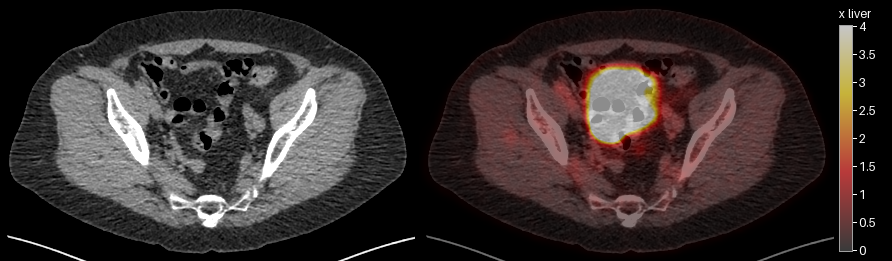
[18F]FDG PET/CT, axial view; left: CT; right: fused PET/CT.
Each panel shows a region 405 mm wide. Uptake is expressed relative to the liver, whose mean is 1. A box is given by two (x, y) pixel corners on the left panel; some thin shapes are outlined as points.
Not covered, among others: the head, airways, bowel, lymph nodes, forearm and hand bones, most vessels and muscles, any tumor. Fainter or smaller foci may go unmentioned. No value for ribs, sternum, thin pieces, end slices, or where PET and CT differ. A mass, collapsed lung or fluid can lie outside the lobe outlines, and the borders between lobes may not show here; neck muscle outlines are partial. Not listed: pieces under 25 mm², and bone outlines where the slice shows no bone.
Pelvis.
Left iliac artery: (243, 104)-(256, 119). Right iliac artery at (135, 81)-(151, 96). Left iliac vein at (252, 115)-(265, 131). Right iliac vein at (149, 97)-(162, 119). The left gluteus maximus is at outline (342, 161) (347, 163) (345, 173) (319, 193) (280, 208) (264, 219) (249, 217) (249, 207) (274, 190) (307, 180), about 0.3 x liver. Right gluteus maximus, outline (63, 152) (84, 166) (103, 170) (162, 198) (173, 210) (174, 219) (161, 222) (75, 182) (61, 166), about 0.3 x liver. Left gluteus medius outline (349, 81) (356, 84) (361, 99) (354, 113) (353, 131) (345, 151) (297, 173) (283, 174) (298, 149) (325, 125) (334, 108) (338, 89): about 0.3 x liver. Right gluteus medius, outline (55, 86) (65, 87) (73, 93) (94, 131) (139, 169) (137, 179) (115, 173) (107, 166) (78, 162) (63, 151) (52, 105), about 0.4 x liver. Left gluteus minimus outline (329, 87) (337, 90) (330, 116) (311, 136) (297, 140) (314, 119) (320, 93): about 0.3 x liver. Right gluteus minimus outline (88, 89) (96, 90) (103, 116) (127, 151) (112, 145) (92, 122) (84, 105) (84, 93): about 0.3 x liver. Left iliopsoas muscle, (269, 69)-(320, 126), about 0.3 x liver. Right iliopsoas muscle (100, 72)-(148, 122): about 0.4 x liver. Left iliac bone outline (308, 89) (314, 90) (316, 109) (313, 119) (294, 138) (273, 173) (260, 179) (274, 133) (298, 111): about 0.6 x liver. The right iliac bone is at (108, 89)-(148, 165), about 0.6 x liver. The sacrum is at outline (254, 190) (256, 194) (251, 197) (247, 208) (228, 209) (213, 226) (206, 226) (196, 209) (190, 206) (172, 208) (169, 200) (171, 194) (186, 201) (214, 195) (231, 206) (246, 192) (253, 195), about 0.4 x liver.
Further areas of uptake in the abdomen or pelvis: (167, 66)-(238, 143); peak above the display maximum of 4 x liver.